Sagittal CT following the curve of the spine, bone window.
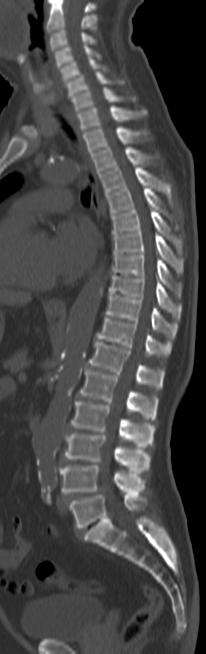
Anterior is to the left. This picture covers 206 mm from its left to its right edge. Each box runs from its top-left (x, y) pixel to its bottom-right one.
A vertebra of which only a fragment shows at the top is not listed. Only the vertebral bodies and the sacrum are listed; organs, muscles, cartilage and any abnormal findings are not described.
The vertebral bodies shown are:
C2: (46, 0) to (64, 32) (cut by the top edge)
C3: (51, 33) to (66, 47)
C4: (55, 48) to (70, 62)
C5: (62, 64) to (77, 77)
C6: (67, 79) to (84, 92)
C7: (73, 93) to (91, 107)
T1: (79, 110) to (98, 128)
T2: (85, 130) to (105, 149)
T3: (93, 151) to (114, 169)
T4: (102, 170) to (123, 190)
T5: (109, 190) to (133, 211)
T6: (114, 212) to (139, 231)
T7: (115, 234) to (142, 251)
T8: (115, 255) to (143, 275)
T9: (112, 279) to (143, 296)
T10: (109, 297) to (140, 320)
T11: (102, 321) to (136, 344)
T12: (91, 343) to (126, 371)
L1: (82, 372) to (116, 398)
L2: (73, 402) to (108, 429)
L3: (66, 434) to (102, 461)
L4: (62, 465) to (98, 491)
L5: (71, 495) to (105, 527)
Sacrum and coccyx: (84, 516) to (184, 632)